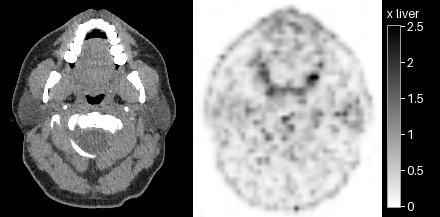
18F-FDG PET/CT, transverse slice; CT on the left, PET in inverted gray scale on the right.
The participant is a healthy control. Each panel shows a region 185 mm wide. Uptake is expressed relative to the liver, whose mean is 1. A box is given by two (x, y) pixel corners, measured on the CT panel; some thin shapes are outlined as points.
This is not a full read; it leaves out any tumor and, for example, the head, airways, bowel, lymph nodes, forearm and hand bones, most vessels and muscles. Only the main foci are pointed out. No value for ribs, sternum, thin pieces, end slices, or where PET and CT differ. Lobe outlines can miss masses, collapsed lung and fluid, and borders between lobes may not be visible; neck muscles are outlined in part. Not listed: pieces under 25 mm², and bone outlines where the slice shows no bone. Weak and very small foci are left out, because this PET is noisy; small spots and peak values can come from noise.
Level of the upper cervical spine.
| Structure | Location |
|---|---|
| cervical vertebrae (parts of two levels) | (81, 112)-(112, 128) and (68, 114)-(78, 128) and (51, 115)-(60, 125) and (73, 143)-(92, 156) |
There is a focus of increased uptake at the level of the upper neck, left of the midline, in front of the spine (peak above 2.5 times the liver's mean, the top of the scale), at (113, 73)-(125, 85).